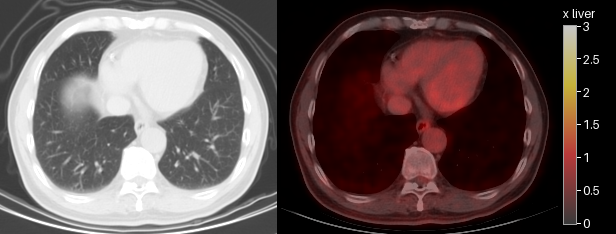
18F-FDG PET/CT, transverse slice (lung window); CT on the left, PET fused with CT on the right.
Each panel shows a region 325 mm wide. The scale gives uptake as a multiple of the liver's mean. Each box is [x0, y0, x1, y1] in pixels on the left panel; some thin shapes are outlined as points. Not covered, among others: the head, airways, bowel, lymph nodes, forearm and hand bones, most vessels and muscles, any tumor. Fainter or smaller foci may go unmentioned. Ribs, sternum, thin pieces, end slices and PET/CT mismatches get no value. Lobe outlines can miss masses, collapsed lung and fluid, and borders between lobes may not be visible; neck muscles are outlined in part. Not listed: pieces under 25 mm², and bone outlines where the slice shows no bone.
The slice passes through the chest.
| Structure | Location | Uptake |
|---|---|---|
| lower lobe of the left lung | [158, 86, 244, 189] | about 0.2 x liver |
| lower lobe of the right lung | [32, 85, 136, 193] | about 0.3 x liver |
| middle lobe of the right lung | [37, 31, 116, 94] | about 0.2 x liver |
| upper lobe of the left lung | [197, 37, 239, 92] | about 0.2 x liver |
| heart muscle | outline 182,41 190,41 202,51 202,77 193,98 185,107 176,112 161,113 144,100 140,84 159,59 | - |
| right atrium | [100, 64, 131, 98] | about 0.7 x liver |
| left ventricle | [149, 47, 198, 106] | about 0.8 x liver |
| right ventricle | [115, 40, 178, 83] | about 0.7 x liver |
| aorta | [141, 128, 166, 152] | about 0.7 x liver |
| IVC | [106, 98, 130, 115] | - |
| left paraspinal muscles | [144, 194, 189, 211] | about 0.3 x liver |
| right paraspinal muscles | [92, 196, 134, 212] | about 0.3 x liver |
| sternum | [133, 20, 144, 28] | - |
| vertebrae (parts of two levels) | [121, 148, 155, 179] and [117, 184, 157, 198] and [136, 199, 141, 210] | about 0.4 x liver |
| right ribs | [34, 61, 43, 81] and [27, 101, 33, 118] and [27, 135, 33, 152] and [34, 166, 49, 187] and [67, 196, 92, 202] | - |
| left ribs | [232, 59, 243, 79] and [243, 98, 249, 113] and [243, 130, 249, 145] and [232, 159, 244, 180] and [192, 191, 214, 198] | - |